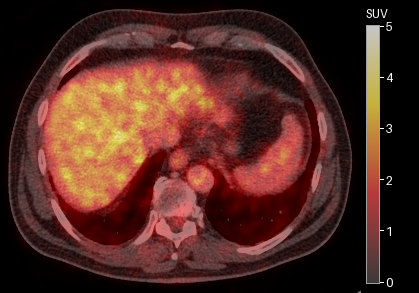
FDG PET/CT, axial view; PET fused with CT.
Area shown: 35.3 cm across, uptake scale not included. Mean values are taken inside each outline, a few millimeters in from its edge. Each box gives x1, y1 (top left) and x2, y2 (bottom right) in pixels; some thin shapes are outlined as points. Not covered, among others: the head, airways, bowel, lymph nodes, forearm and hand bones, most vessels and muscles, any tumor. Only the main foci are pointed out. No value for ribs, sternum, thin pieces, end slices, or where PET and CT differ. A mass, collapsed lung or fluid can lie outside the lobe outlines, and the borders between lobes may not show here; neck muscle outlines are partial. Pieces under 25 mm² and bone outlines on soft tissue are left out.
Level of the lung bases and upper abdomen.
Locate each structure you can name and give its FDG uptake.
Anatomy and uptake:
- Liver: x1=43 y1=62 x2=204 y2=207; SUVmean 2.6
- Left lower lobe: outline 307,101 312,102 315,111 318,153 306,200 295,215 289,216 290,221 265,239 240,243 227,238 206,215 206,201 216,181 214,170 229,182 224,191 247,202 250,199 276,198 291,191 307,166 313,147 313,130 305,106; SUVmean 0.8
- Right lower lobe: outline 160,151 164,151 164,157 156,171 149,206 144,221 132,237 121,243 99,243 82,234 69,220 59,198 82,213 94,216 112,213 130,190 143,162; SUVmean 0.8
- Right middle lobe: x1=62 y1=68 x2=76 y2=83
- Spleen: x1=236 y1=114 x2=301 y2=190; SUVmean 1.8
- Stomach: x1=228 y1=145 x2=236 y2=152
- Right ventricle: x1=219 y1=76 x2=242 y2=92
- Aorta: x1=188 y1=165 x2=213 y2=192; SUVmean 2.0
- Inferior vena cava: x1=150 y1=128 x2=179 y2=147; SUVmean 1.8
- Left deep back muscles: x1=182 y1=239 x2=227 y2=263; SUVmean 0.6
- Right deep back muscles: x1=126 y1=239 x2=170 y2=263; SUVmean 0.9
- Sternum: x1=175 y1=43 x2=186 y2=46
- Vertebrae (parts of two levels): x1=165 y1=188 x2=198 y2=217 and x1=157 y1=221 x2=167 y2=227 and x1=183 y1=222 x2=193 y2=227 and outline 193,225 196,234 188,235 180,240 176,246 170,238 157,234 156,230 156,227 159,227 163,230 169,230 171,233 181,233
- Right ribs: x1=60 y1=50 x2=82 y2=75 and x1=39 y1=101 x2=47 y2=126 and x1=39 y1=150 x2=45 y2=173 and x1=53 y1=201 x2=79 y2=240 and x1=133 y1=211 x2=157 y2=245
- Left ribs: x1=279 y1=51 x2=304 y2=81 and x1=317 y1=113 x2=326 y2=140 and x1=311 y1=164 x2=319 y2=192 and x1=196 y1=210 x2=202 y2=225 and outline 287,230 290,230 286,237 258,254 248,254 237,250 237,248 256,247